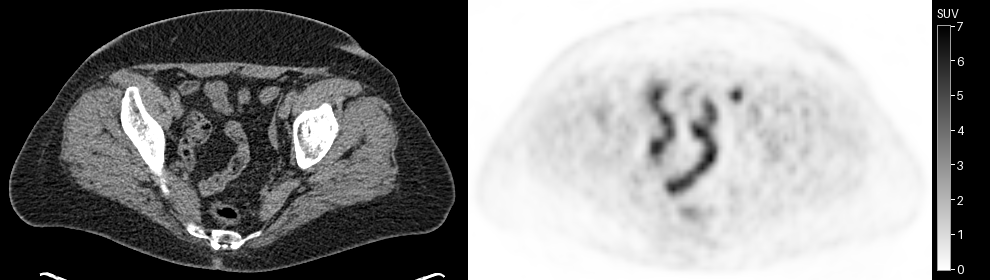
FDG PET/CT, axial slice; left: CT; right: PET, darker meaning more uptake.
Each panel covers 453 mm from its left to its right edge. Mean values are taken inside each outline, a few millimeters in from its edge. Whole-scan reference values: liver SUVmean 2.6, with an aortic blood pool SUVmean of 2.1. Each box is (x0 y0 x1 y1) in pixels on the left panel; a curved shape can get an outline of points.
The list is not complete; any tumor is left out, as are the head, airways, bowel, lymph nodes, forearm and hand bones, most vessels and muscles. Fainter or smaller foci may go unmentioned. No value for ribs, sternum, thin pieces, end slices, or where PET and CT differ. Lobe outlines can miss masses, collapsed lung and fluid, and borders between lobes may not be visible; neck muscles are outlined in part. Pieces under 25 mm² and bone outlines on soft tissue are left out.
Pelvic level.
Outlined structures:
- Left external iliac or femoral artery: (285 90 297 101)
- Right external iliac artery: (170 90 178 101)
- Left external iliac or femoral vein: (278 99 290 118)
- Right external iliac vein: (173 101 183 118)
- Left gluteus maximus: outline 368,173 387,173 389,186 386,191 328,209 283,237 270,234 271,225 313,188; SUVmean 0.8
- Right gluteus maximus: outline 74,165 110,168 137,182 180,222 184,234 171,234 129,204 79,183 70,171; SUVmean 0.7
- Left gluteus medius: (315 112 392 181); SUVmean 0.8
- Right gluteus medius: (64 96 143 175); SUVmean 1.0
- Left gluteus minimus: (324 105 361 163); SUVmean 1.1
- Right gluteus minimus: outline 102,92 112,92 117,96 118,121 137,148 138,157 119,143 105,126 101,114; SUVmean 1.1
- Left iliopsoas: (295 79 350 111); SUVmean 1.0
- Right iliopsoas: (118 73 170 124); SUVmean 0.9
- Left ilium and acetabulum: (293 104 338 167); SUVmean 1.3
- Right ilium: (122 87 163 175) and (161 184 167 192); SUVmean 1.4
- Sacrum: outline 188,224 203,230 207,236 213,230 234,232 242,239 251,233 260,234 247,238 237,248 231,248 227,241 221,241 215,249 209,238 191,234 187,229; SUVmean 1.0
There is increased uptake outside the named organs at (264 91 272 100) (peak SUV 5.6 in this picture). Uptake is also increased at (199 123 248 192), (183 88 205 155) and (238 104 247 122) (brightest of these: peak SUV 6.7 in this picture).